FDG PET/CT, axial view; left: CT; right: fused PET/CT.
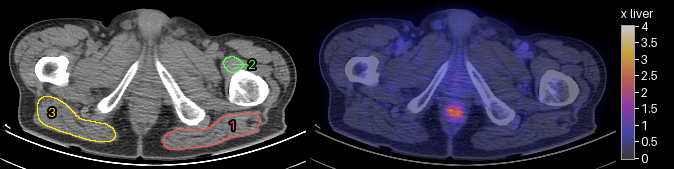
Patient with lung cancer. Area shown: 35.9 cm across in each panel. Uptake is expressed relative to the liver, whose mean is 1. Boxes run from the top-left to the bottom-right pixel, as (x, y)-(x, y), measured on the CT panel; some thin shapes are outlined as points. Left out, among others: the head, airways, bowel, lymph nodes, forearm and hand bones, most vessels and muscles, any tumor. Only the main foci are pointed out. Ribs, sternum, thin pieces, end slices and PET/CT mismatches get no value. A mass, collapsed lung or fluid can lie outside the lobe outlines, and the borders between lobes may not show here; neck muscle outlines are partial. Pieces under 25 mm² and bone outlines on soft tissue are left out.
Pelvis.
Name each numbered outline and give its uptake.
1: left gluteus maximus, mean uptake 0.3 times the liver's
2: left iliopsoas, mean uptake 0.3 times the liver's
3: right gluteus maximus, mean uptake 0.3 times the liver's
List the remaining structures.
Left inferior pubic (ischiopubic) ramus and ischium: outline (156, 60) (171, 76) (182, 94) (203, 111) (203, 118) (196, 124) (189, 125) (179, 117) (156, 68); mean uptake 0.5 times the liver's
Right inferior pubic (ischiopubic) ramus and ischium: outline (136, 62) (137, 68) (115, 105) (109, 111) (101, 112) (98, 104) (116, 89); mean uptake 0.4 times the liver's
Left femur: (229, 70)-(268, 106); mean uptake 0.3 times the liver's
Right femur: (35, 56)-(67, 86); mean uptake 0.5 times the liver's
There is also increased uptake at (137, 108)-(151, 116) (peak uptake 2.8 times the liver's mean), outside the named organs.